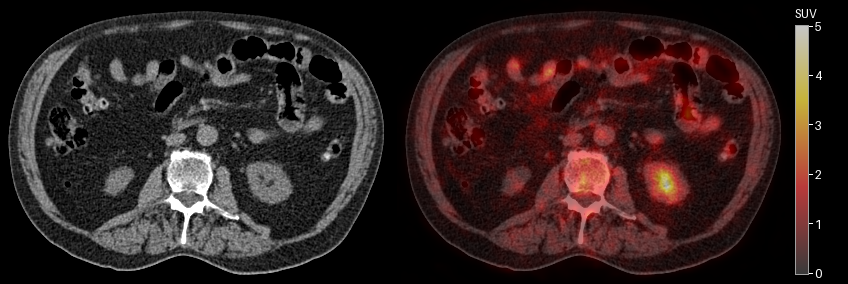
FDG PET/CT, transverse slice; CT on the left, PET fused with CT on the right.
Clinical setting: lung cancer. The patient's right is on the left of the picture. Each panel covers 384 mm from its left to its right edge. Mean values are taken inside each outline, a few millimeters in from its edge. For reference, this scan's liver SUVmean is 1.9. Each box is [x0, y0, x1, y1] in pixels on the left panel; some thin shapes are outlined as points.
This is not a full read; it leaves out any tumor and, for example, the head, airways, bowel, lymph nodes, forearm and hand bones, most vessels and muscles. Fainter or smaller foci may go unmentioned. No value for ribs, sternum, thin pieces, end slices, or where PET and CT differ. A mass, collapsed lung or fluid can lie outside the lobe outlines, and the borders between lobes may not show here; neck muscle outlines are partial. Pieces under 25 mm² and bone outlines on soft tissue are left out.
The slice passes through the abdomen.
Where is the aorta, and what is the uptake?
At [197, 126, 217, 145]; SUVmean about 1.4, below the liver.
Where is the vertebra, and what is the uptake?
At [167, 150, 213, 194] and outline 171,196 187,209 197,202 202,202 204,198 217,207 204,205 202,211 191,213 186,223 183,243 181,236 184,228 184,213 172,208 169,201 and [221, 212, 237, 218]; SUVmean about 1.9.
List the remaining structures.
Right psoas: [140, 167, 162, 201]; SUVmean about 0.8
Left psoas: [214, 169, 234, 206]; SUVmean about 1.1
Left kidney: [246, 161, 291, 203]; SUVmean about 2.1, similar to the liver
Right kidney: [104, 167, 133, 194]
Left deep back muscles: [192, 218, 265, 254]; SUVmean about 0.7
Right deep back muscles: [101, 213, 180, 251]; SUVmean about 0.7
Inferior vena cava: [166, 133, 185, 145]
Increased uptake in or close to the left kidney lies at [266, 178, 272, 189]; peak over SUV 5, where the scale ends.